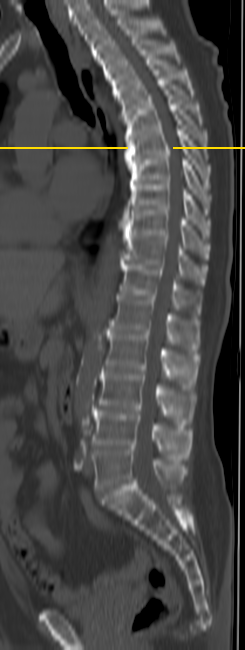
Sagittal CT along the spine; the yellow line, broken over the vertebra, marks the level of the next picture.
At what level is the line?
The line crosses the T7 vertebral body.
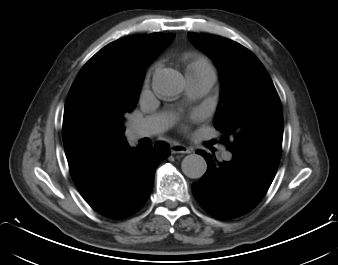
Transverse CT slice, soft-tissue window.
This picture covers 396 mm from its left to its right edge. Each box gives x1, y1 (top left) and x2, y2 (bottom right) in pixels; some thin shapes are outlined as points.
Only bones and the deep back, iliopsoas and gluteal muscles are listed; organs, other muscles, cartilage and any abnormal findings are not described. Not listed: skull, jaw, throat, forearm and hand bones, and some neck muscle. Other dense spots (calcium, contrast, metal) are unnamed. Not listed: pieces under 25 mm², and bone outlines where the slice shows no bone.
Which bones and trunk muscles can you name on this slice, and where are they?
Labeled structures:
T7 vertebra: x1=156 y1=168 x2=187 y2=201 and x1=155 y1=208 x2=188 y2=223
Left 4th rib: x1=232 y1=35 x2=250 y2=48
Left 5th rib: x1=274 y1=80 x2=285 y2=102
Left 6th rib: x1=282 y1=127 x2=290 y2=151
Left 7th rib: outline 283,170 283,174 275,192 266,203 266,194 270,186 278,172
Left 8th rib: x1=192 y1=207 x2=216 y2=223
Right 4th rib: x1=82 y1=37 x2=111 y2=63
Right 5th rib: x1=55 y1=107 x2=63 y2=127
Right 6th rib: x1=57 y1=149 x2=68 y2=176
Right 7th rib: outline 73,191 76,192 91,209 92,215 98,221 89,217 81,209 72,196 71,192
Right 8th rib: x1=150 y1=197 x2=155 y2=209
Sternum: x1=159 y1=18 x2=188 y2=29
Left scapula: x1=289 y1=168 x2=310 y2=187
Right scapula: outline 35,167 41,169 49,177 54,187 63,197 57,195 36,175 34,171
Left deep back muscles: x1=177 y1=218 x2=208 y2=235
Right deep back muscles: x1=136 y1=217 x2=167 y2=234